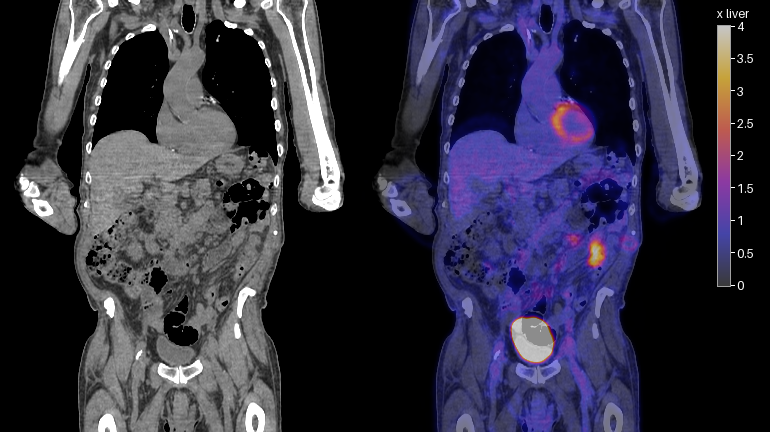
PET/CT with FDG, coronal slice; CT on the left, PET fused with CT on the right.
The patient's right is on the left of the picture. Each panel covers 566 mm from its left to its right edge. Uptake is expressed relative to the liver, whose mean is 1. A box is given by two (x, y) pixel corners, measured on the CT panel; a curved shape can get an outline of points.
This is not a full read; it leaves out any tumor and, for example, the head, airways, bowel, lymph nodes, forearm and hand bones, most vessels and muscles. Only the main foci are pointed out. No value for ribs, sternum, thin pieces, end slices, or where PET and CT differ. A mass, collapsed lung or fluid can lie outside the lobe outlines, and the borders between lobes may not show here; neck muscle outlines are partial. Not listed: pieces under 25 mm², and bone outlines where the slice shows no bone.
The plane lies in the middle of the trunk.
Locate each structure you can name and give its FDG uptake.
[{"structure": "urinary bladder", "location": "(157, 337)-(194, 365)", "uptake": "peak above 4 times the liver's mean, the top of the scale"}, {"structure": "gallbladder", "location": "(115, 196)-(139, 211)", "uptake": "mean uptake 0.5 times the liver's"}, {"structure": "right kidney", "location": "(127, 243)-(143, 261)"}, {"structure": "liver", "location": "(90, 132)-(208, 236)", "uptake": "here 0.9 times the whole liver's mean"}, {"structure": "left lower lobe", "location": "(238, 123)-(276, 164)", "uptake": "mean uptake 0.2 times the liver's"}, {"structure": "right lower lobe", "location": "(92, 132)-(110, 147)"}, {"structure": "right middle lobe", "location": "(95, 95)-(161, 143)", "uptake": "mean uptake 0.2 times the liver's"}, {"structure": "left upper lobe", "location": "(203, 22)-(273, 141)", "uptake": "mean uptake 0.2 times the liver's"}, {"structure": "right upper lobe", "location": "(102, 32)-(167, 100)", "uptake": "mean uptake 0.1 times the liver's"}, {"structure": "pancreas", "location": "(155, 196)-(178, 235) and (192, 180)-(208, 200)", "uptake": "mean uptake 0.7 times the liver's"}, {"structure": "stomach", "location": "(215, 155)-(243, 175)", "uptake": "mean uptake 0.7 times the liver's"}, {"structure": "left thyroid lobe", "location": "(195, 0)-(198, 12)"}, {"structure": "right thyroid lobe", "location": "(174, 0)-(182, 12)"}, {"structure": "myocardium", "location": "outline (205, 105) (216, 105) (223, 108) (232, 117) (237, 127) (235, 143) (232, 147) (220, 153) (209, 153) (208, 151) (200, 150) (192, 134) (190, 124) (194, 124) (197, 127) (199, 137) (203, 143) (212, 148) (221, 148) (228, 144) (233, 137) (232, 126) (221, 113) (209, 112) (203, 115) (198, 112) (198, 108)", "uptake": "mean uptake 1.4 times the liver's"}, {"structure": "right atrium", "location": "(155, 101)-(184, 147)", "uptake": "mean uptake 0.8 times the liver's"}, {"structure": "left ventricle", "location": "(191, 111)-(232, 147)", "uptake": "mean uptake 1.4 times the liver's"}, {"structure": "right ventricle", "location": "(177, 124)-(200, 153)", "uptake": "mean uptake 0.9 times the liver's"}, {"structure": "aorta", "location": "(163, 51)-(203, 121)", "uptake": "mean uptake 0.9 times the liver's"}, {"structure": "left external iliac or femoral artery", "location": "(208, 334)-(216, 349)"}, {"structure": "right external iliac or femoral artery", "location": "(137, 340)-(145, 356)"}, {"structure": "right femoral artery", "location": "(135, 362)-(138, 368)"}, {"structure": "left external iliac or femoral vein", "location": "(206, 346)-(218, 371)"}, {"structure": "right external iliac or femoral vein", "location": "(137, 350)-(146, 375)", "uptake": "mean uptake 0.9 times the liver's"}, {"structure": "portal and splenic vein", "location": "(144, 176)-(152, 182) and (171, 196)-(179, 197) and (197, 183)-(201, 186)"}, {"structure": "pulmonary artery", "location": "(187, 78)-(202, 102)", "uptake": "mean uptake 0.9 times the liver's"}, {"structure": "left gluteus medius", "location": "(251, 319)-(262, 342)"}, {"structure": "left gluteus minimus", "location": "(243, 302)-(251, 339)"}, {"structure": "left iliopsoas", "location": "(217, 300)-(245, 387)", "uptake": "mean uptake 0.4 times the liver's"}, {"structure": "right iliopsoas", "location": "(114, 318)-(136, 381)", "uptake": "mean uptake 0.4 times the liver's"}, {"structure": "left pubic bone", "location": "(180, 360)-(203, 384)", "uptake": "mean uptake 0.6 times the liver's"}, {"structure": "left ilium", "location": "(238, 287)-(255, 317) and (234, 322)-(240, 337)", "uptake": "mean uptake 0.5 times the liver's"}, {"structure": "right pubic bone", "location": "(157, 363)-(178, 383)", "uptake": "mean uptake 0.7 times the liver's"}, {"structure": "right ilium", "location": "(103, 296)-(114, 317)", "uptake": "mean uptake 0.5 times the liver's"}, {"structure": "left clavicle", "location": "(234, 0)-(244, 8)"}, {"structure": "right clavicle", "location": "(129, 0)-(138, 3)"}, {"structure": "left femur", "location": "(245, 401)-(264, 431)", "uptake": "mean uptake 0.2 times the liver's"}, {"structure": "right femur", "location": "(98, 413)-(115, 431)", "uptake": "mean uptake 0.2 times the liver's"}, {"structure": "left humerus", "location": "outline (277, 0) (307, 1) (303, 15) (305, 36) (314, 66) (315, 87) (322, 121) (338, 167) (338, 189) (325, 198) (317, 198) (315, 194) (317, 187) (323, 184) (319, 152) (298, 59) (285, 19) (276, 8)", "uptake": "mean uptake 0.3 times the liver's"}, {"structure": "right humerus", "location": "outline (70, 0) (100, 0) (102, 9) (87, 23) (83, 39) (79, 44) (73, 61) (60, 81) (62, 59) (68, 44) (72, 22) (69, 8) and (21, 177)-(28, 189)", "uptake": "mean uptake 0.4 times the liver's"}, {"structure": "left scapula", "location": "(262, 0)-(272, 8)"}, {"structure": "right scapula", "location": "(108, 0)-(117, 6)"}, {"structure": "right ribs", "location": "(142, 25)-(155, 31) and (126, 34)-(133, 39) and (112, 45)-(118, 53) and (105, 60)-(110, 68) and (101, 78)-(106, 87) and (96, 97)-(100, 104) and (91, 114)-(96, 123) and (86, 142)-(90, 153) and (86, 171)-(90, 182)"}, {"structure": "left ribs", "location": "(225, 21)-(236, 27) and (245, 28)-(252, 34) and (258, 41)-(264, 49) and (265, 59)-(270, 66) and (271, 78)-(275, 85) and (271, 98)-(276, 107) and (274, 120)-(279, 129) and (277, 144)-(282, 154) and (274, 174)-(278, 186) and (271, 204)-(276, 214)"}]
Increased uptake in or close to the urinary bladder lies at (153, 316)-(196, 362); peak above 4 times the liver's mean, the top of the scale. The bladder's area of uptake on PET is larger than its outline on the CT.
There is increased uptake outside the named organs at (230, 240)-(246, 266) and (214, 237)-(218, 241) (highest among them: peak above 4 times the liver's mean, the top of the scale).